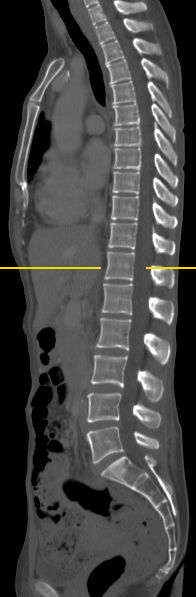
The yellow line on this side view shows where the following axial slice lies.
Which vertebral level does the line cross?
The line crosses the T12 vertebral body.
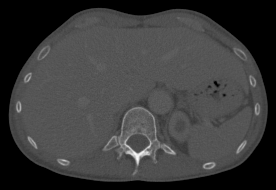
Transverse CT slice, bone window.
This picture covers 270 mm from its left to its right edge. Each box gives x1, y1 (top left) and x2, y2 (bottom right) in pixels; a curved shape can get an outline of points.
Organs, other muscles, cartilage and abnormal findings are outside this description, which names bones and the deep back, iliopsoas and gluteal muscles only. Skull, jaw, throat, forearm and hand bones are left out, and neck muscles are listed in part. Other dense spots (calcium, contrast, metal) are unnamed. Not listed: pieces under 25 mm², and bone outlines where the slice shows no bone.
Labeled structures:
- T12 vertebra: x1=115 y1=108 x2=159 y2=164
- Left 7th rib: x1=234 y1=48 x2=246 y2=59
- Left 8th rib: x1=249 y1=75 x2=255 y2=85
- Left 9th rib: x1=255 y1=103 x2=259 y2=114
- Left 10th rib: x1=236 y1=141 x2=245 y2=152
- Left 11th rib: x1=203 y1=162 x2=214 y2=168
- Left 12th rib: x1=162 y1=145 x2=174 y2=153
- Right 7th rib: x1=38 y1=46 x2=50 y2=59
- Right 8th rib: x1=24 y1=73 x2=31 y2=81
- Right 9th rib: x1=17 y1=101 x2=20 y2=112
- Right 10th rib: x1=28 y1=136 x2=37 y2=147
- Right 11th rib: x1=57 y1=158 x2=69 y2=165
- Right 12th rib: x1=105 y1=137 x2=117 y2=149
- Left deep back muscles: x1=140 y1=157 x2=194 y2=177
- Right deep back muscles: x1=83 y1=154 x2=131 y2=174